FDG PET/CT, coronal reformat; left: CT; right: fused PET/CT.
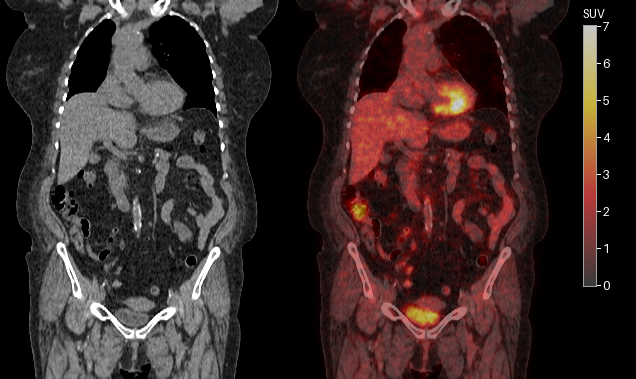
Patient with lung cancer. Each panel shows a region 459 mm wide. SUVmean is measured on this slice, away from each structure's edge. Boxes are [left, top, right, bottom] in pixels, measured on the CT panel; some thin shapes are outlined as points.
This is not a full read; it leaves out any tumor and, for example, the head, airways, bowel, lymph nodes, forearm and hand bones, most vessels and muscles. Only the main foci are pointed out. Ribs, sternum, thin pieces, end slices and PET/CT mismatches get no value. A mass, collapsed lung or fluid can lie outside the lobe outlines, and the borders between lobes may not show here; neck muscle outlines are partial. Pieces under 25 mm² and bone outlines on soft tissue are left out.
The plane lies in the middle of the trunk.
Urinary bladder, [115, 308, 147, 325], peak SUV 5.9 in this picture. Gallbladder, [88, 154, 99, 164], SUVmean 1.2. Liver, [57, 92, 136, 183], SUVmean 2.4. The left lower lobe is at [184, 83, 215, 115], SUVmean 0.4. Right lower lobe at [86, 86, 95, 91]. Right middle lobe [68, 73, 105, 95]: SUVmean 0.3. Left upper lobe, [150, 17, 211, 89], SUVmean 0.4. The right upper lobe is at [68, 21, 114, 85], SUVmean 0.4. Pancreas, [154, 148, 169, 160] and [117, 173, 125, 187], SUVmean 1.6. Stomach, [147, 120, 178, 142], SUVmean 2.2. Left thyroid lobe at [136, 0, 146, 8]. Right thyroid lobe: [129, 0, 135, 7]. Myocardium outline 154,77 167,77 180,86 183,92 183,102 174,112 167,115 150,115 140,110 140,103 150,111 165,111 175,104 177,98 175,90 167,83 148,83: SUVmean 2.4. Left atrium: [137, 92, 142, 100]. Right atrium, [100, 75, 132, 108], SUVmean 1.7. The left ventricle is at [137, 84, 176, 110], SUVmean 4.2. The aorta is at [112, 32, 141, 89] and [133, 197, 141, 226], SUVmean 1.5. Left external iliac or femoral artery at [168, 287, 172, 295]. Right iliac artery at [100, 281, 104, 288]. Left external iliac or femoral vein: [167, 296, 172, 305]. Right external iliac or femoral vein at [100, 289, 105, 301]. Inferior vena cava at [123, 113, 129, 117]. Portal and splenic vein at outline 106,139 109,139 111,141 111,145 122,152 125,158 115,157 114,154 111,153 101,142 and [152, 158, 157, 164]. Pulmonary artery [130, 49, 148, 68]: SUVmean 1.4. The left gluteus medius is at [211, 263, 226, 305], SUVmean 1.0. Right gluteus medius [39, 259, 56, 310]: SUVmean 1.0. The left gluteus minimus is at [203, 266, 217, 307], SUVmean 0.9. The right gluteus minimus is at [58, 257, 68, 297], SUVmean 1.0. Left iliopsoas outline 204,257 205,265 191,287 191,312 200,321 195,333 191,335 187,333 183,315 173,301 173,293 183,281 192,275 192,272: SUVmean 1.1. Right iliopsoas, [71, 261, 97, 301] and [67, 319, 83, 333], SUVmean 1.1. Left pubic bone, outline 169,306 174,306 175,308 175,312 171,316 157,320 143,339 136,337 136,330 147,325 154,315, SUVmean 1.2. Left ilium outline 216,246 219,254 213,259 202,280 199,295 196,299 193,299 192,293 195,283 202,273 210,251: SUVmean 1.4. The right acetabulum and pubic bone are at outline 92,302 101,304 120,325 132,330 133,337 126,339 110,320 101,320 92,314 89,307, SUVmean 1.4. Right ilium outline 58,242 61,242 66,250 68,262 80,289 80,297 76,297 73,294 72,283 67,273 64,259 56,249: SUVmean 1.5. Left clavicle [151, 0, 168, 16]: SUVmean 0.7. The right clavicle is at [109, 0, 125, 16]. Right ribs: [99, 13, 110, 22] and [85, 28, 92, 35] and [74, 47, 78, 53] and [69, 62, 72, 68] and [65, 79, 67, 85] and [63, 94, 66, 100] and [59, 107, 62, 113] and [56, 122, 59, 127] and [55, 143, 57, 149]. The left ribs are at [170, 11, 184, 18] and [189, 23, 197, 29] and [204, 39, 207, 46] and [208, 56, 211, 63] and [212, 71, 214, 78] and [214, 88, 217, 95] and [216, 103, 219, 110] and [219, 120, 221, 127] and [220, 144, 223, 151].
There is also increased uptake at [62, 205, 73, 217] (peak SUV 5.2 in this picture), outside the named organs.